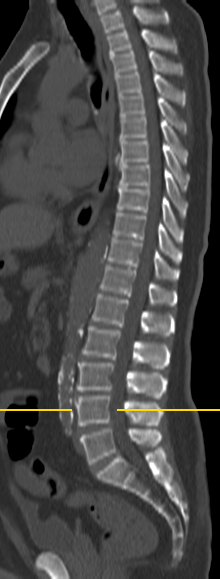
Sagittal CT along the spine; the yellow line, broken over the vertebra, marks the level of the next picture.
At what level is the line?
The line crosses the L4 vertebral body.
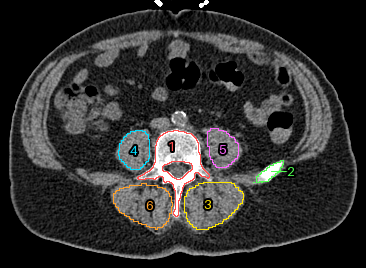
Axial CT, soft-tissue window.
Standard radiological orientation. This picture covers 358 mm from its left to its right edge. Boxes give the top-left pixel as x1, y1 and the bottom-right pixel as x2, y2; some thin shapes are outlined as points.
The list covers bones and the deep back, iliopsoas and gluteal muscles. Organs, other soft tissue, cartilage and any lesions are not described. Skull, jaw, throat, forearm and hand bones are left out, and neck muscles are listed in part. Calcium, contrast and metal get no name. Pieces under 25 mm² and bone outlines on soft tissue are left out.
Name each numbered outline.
1: L4
2: left iliac bone
3: left paraspinal muscles
4: right psoas muscle
5: left psoas muscle
6: right paraspinal muscles